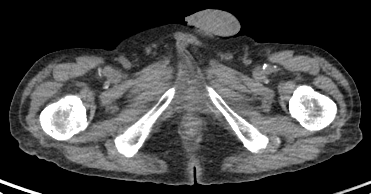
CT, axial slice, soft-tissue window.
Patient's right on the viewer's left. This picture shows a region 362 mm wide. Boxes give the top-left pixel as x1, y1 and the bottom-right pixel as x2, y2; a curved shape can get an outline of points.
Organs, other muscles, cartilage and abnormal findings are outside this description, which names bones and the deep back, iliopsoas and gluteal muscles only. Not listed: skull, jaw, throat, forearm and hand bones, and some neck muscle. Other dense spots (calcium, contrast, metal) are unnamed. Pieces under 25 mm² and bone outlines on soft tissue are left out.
Pelvic level.
Labeled structures:
- Left inferior pubic (ischiopubic) ramus and ischium: outline 207,87 267,138 265,147 253,152 244,145 211,100
- Right inferior pubic (ischiopubic) ramus and ischium: outline 172,88 171,99 148,128 136,152 131,156 121,153 115,144 116,137
- Left femur: x1=289 y1=86 x2=336 y2=130
- Right femur: x1=39 y1=96 x2=86 y2=139
- Left gluteus maximus: x1=224 y1=139 x2=325 y2=172
- Right gluteus maximus: x1=62 y1=146 x2=165 y2=173
- Left iliopsoas: x1=280 y1=81 x2=294 y2=93
- Right iliopsoas: x1=79 y1=87 x2=91 y2=100